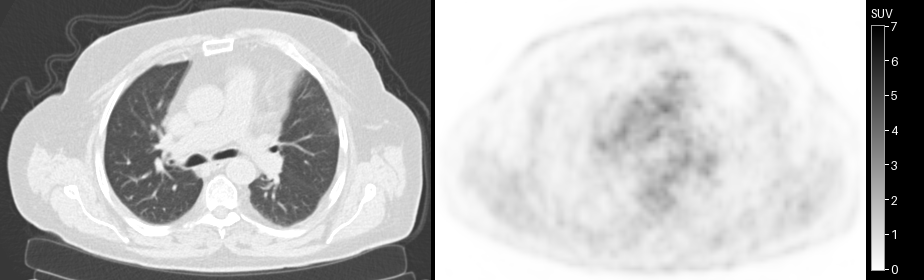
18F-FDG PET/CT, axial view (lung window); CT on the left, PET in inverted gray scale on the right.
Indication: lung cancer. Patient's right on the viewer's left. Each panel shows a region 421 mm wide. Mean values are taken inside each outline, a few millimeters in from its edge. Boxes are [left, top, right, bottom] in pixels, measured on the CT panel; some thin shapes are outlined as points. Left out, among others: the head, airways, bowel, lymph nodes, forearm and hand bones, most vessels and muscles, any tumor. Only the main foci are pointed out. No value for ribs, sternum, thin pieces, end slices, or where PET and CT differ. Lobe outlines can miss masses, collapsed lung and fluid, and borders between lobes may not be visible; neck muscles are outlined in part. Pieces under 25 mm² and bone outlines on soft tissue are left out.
The slice passes through the chest.
The left lower lobe is at [249, 173, 323, 226], SUVmean about 0.7. Left upper lobe, [275, 69, 339, 194], SUVmean about 0.5. Right upper lobe, [104, 61, 200, 225], SUVmean about 0.6. Aorta, [187, 85, 223, 120] and [226, 158, 255, 184], SUVmean about 1.9. Pulmonary artery, outline 230,67 245,67 254,73 248,128 277,158 274,169 261,168 232,140 212,148 188,151 176,148 195,127 208,124 223,114, SUVmean about 2.0. Left deep back muscles [227, 226, 265, 248]: SUVmean about 0.7. The right deep back muscles are at [179, 226, 217, 248], SUVmean about 1.0. Left scapula at outline 368,184 374,186 374,195 362,205 356,216 339,229 328,241 334,230 347,222 356,213. Right scapula at outline 69,185 74,185 77,188 80,200 91,216 113,226 126,240 109,226 91,219 83,211 80,203 65,193 64,188. Sternum: [203, 38, 233, 55]. Vertebrae (parts of two levels) [206, 176, 235, 209] and [190, 213, 238, 228] and [219, 229, 225, 237]: SUVmean about 2.1. The right ribs are at [99, 82, 123, 134] and [96, 158, 111, 201] and [127, 219, 169, 235]. Left ribs at [286, 44, 326, 88] and [340, 119, 346, 152] and [329, 175, 343, 208] and [242, 214, 302, 235].